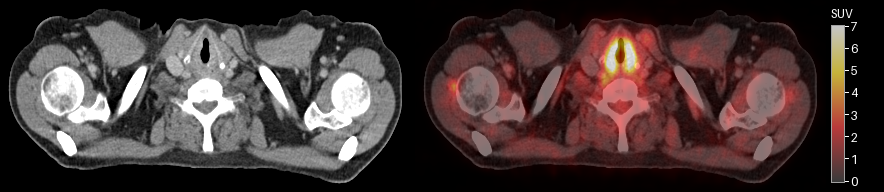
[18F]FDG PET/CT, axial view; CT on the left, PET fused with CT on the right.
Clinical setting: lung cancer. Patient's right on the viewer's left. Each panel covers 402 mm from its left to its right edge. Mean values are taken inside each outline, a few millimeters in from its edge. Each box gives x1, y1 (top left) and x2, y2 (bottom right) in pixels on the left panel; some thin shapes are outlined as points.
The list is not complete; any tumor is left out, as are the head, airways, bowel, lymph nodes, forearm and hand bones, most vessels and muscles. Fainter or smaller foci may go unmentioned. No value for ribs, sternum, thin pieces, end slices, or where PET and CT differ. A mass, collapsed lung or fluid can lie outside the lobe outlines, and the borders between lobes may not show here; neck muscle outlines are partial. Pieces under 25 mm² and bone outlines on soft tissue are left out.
Level of the lower cervical spine.
Left deep back muscles (part), x1=216 y1=119 x2=242 y2=148, SUVmean 1.0. The right deep back muscles (part) are at x1=170 y1=118 x2=199 y2=145, SUVmean 1.2. The left clavicle is at outline 260,65 266,67 278,82 288,103 288,109 280,103 263,79 259,70, SUVmean 0.7. The right clavicle is at outline 142,66 146,69 135,95 127,108 118,113 119,105 132,77, SUVmean 0.4. Left humerus, x1=331 y1=73 x2=370 y2=118, SUVmean 0.6. Right humerus x1=40 y1=66 x2=83 y2=115: SUVmean 0.5. Left scapula, x1=305 y1=102 x2=353 y2=129 and x1=339 y1=136 x2=358 y2=160, SUVmean 0.9. The right scapula is at x1=66 y1=94 x2=109 y2=123 and x1=56 y1=131 x2=75 y2=155, SUVmean 0.7. The cervical vertebrae (parts of two levels) are at x1=191 y1=79 x2=218 y2=91 and outline 219,84 222,98 239,93 244,98 233,102 232,109 215,116 209,127 212,149 203,149 203,124 171,98 187,101 188,90 207,95.
There is a focus of increased uptake in the lower neck, near the midline, next to the spine (peak above SUV 7, the top of the scale), at x1=186 y1=36 x2=224 y2=86. There is a focus of increased uptake in the right arm or shoulder (peak SUV 3.8 in this picture), at x1=36 y1=83 x2=40 y2=91.